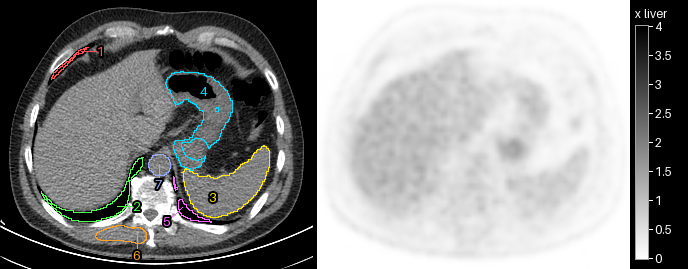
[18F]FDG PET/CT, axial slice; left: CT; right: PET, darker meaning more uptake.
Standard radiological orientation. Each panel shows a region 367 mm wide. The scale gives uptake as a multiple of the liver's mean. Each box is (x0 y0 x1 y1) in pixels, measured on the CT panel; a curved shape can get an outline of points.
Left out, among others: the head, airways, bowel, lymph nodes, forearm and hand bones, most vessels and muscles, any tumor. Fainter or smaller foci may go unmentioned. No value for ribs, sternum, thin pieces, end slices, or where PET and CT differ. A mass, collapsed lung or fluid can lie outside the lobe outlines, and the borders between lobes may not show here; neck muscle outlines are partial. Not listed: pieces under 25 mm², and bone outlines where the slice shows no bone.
Level of the lung bases and upper abdomen.
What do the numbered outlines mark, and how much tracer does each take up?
1: middle lobe of the right lung
2: lower lobe of the right lung
3: spleen, about 0.7 x liver
4: stomach with its contents, about 0.7 x liver
5: lower lobe of the left lung
6: right paraspinal muscles, about 0.3 x liver
7: aorta, about 0.8 x liver
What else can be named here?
Liver: (34 49 174 208); mean uptake on this slice 1.0 times the whole liver's mean
IVC: (129 140 136 148)
Left paraspinal muscles: (155 228 207 247); about 0.3 x liver
Vertebrae (parts of two levels): (132 177 176 233) and (147 230 153 245); about 0.7 x liver
Right ribs: (50 55 64 71) and (31 105 37 125) and (25 147 31 169) and (42 200 67 226) and outline 129,204 132,206 132,211 121,220 107,225 92,226 96,222 117,216
Left ribs: (266 71 277 89) and (277 117 283 133) and (277 151 284 170) and (250 193 267 217) and outline 173,206 179,216 189,224 224,226 226,230 215,233 173,220 170,217